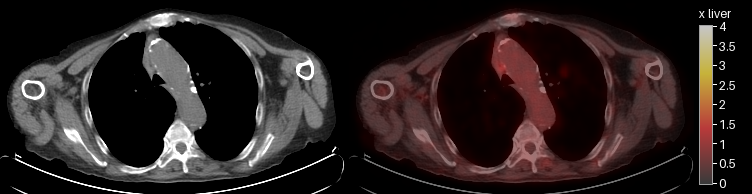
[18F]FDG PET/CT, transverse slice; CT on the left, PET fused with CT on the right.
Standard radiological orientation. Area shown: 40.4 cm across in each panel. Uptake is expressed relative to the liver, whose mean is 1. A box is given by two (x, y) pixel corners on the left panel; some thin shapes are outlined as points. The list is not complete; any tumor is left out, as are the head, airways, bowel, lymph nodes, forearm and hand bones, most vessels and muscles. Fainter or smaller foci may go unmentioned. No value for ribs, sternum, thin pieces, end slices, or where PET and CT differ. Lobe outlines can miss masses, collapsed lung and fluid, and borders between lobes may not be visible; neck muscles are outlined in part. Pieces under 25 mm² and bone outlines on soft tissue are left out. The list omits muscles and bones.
Chest.
On this slice:
- Left lower lobe: (196, 100)-(256, 159); mean uptake 0.1 times the liver's
- Right lower lobe: (124, 135)-(163, 166)
- Left upper lobe: (160, 22)-(256, 111); mean uptake 0.2 times the liver's
- Right upper lobe: (89, 34)-(174, 161); mean uptake 0.1 times the liver's
- Aorta: (157, 46)-(205, 126); mean uptake 0.7 times the liver's